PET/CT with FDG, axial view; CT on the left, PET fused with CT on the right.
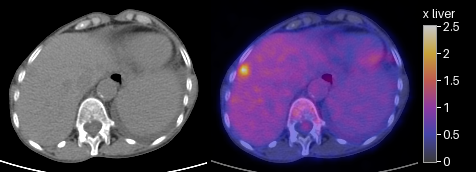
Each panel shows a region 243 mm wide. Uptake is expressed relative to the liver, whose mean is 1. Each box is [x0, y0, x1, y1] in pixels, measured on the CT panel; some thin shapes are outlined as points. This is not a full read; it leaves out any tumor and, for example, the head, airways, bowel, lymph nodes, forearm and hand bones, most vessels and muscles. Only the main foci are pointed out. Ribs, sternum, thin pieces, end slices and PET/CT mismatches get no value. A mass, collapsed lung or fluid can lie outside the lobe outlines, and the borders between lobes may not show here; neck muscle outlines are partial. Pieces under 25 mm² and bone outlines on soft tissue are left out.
The slice passes through the abdomen.
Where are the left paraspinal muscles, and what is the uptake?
At [100, 140, 131, 155]; about 0.3 x liver.
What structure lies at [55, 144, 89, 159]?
Right paraspinal muscles, about 0.4 x liver.
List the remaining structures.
IVC: [80, 80, 92, 88]
Right ribs: [29, 48, 39, 62] and [19, 71, 24, 81] and [14, 91, 18, 100] and [14, 113, 17, 126] and [29, 141, 43, 150] and [58, 141, 65, 146]
Vertebrae (parts of two levels): [77, 98, 109, 145] and [83, 136, 101, 154]; about 1.0 x liver
Liver: [19, 33, 114, 143]; mean uptake on this slice 1.0 times the whole liver's mean
Spleen: [121, 73, 178, 131]; about 0.8 x liver
Left ribs: [176, 43, 189, 65] and [187, 77, 190, 90] and [184, 94, 187, 105] and [177, 112, 183, 125] and [153, 135, 166, 144] and [125, 139, 137, 143]
Aorta: [97, 79, 116, 99]; about 0.9 x liver
Heart muscle: [139, 36, 172, 70]
Right ventricle: [118, 33, 154, 59]; about 0.6 x liver
Stomach with its contents: [122, 80, 144, 97]
Left ventricle: [153, 41, 167, 57]